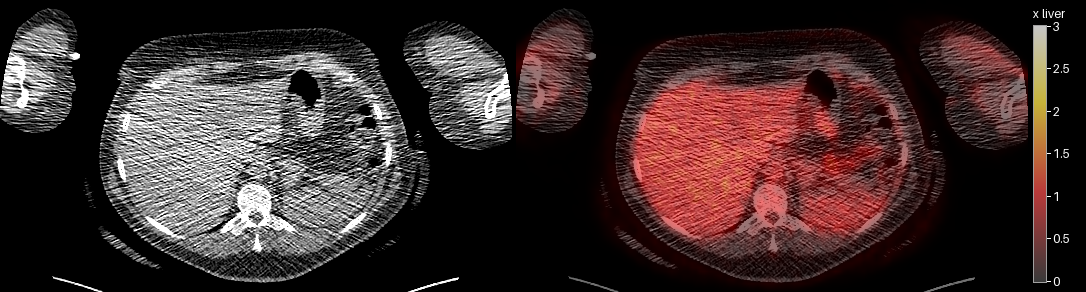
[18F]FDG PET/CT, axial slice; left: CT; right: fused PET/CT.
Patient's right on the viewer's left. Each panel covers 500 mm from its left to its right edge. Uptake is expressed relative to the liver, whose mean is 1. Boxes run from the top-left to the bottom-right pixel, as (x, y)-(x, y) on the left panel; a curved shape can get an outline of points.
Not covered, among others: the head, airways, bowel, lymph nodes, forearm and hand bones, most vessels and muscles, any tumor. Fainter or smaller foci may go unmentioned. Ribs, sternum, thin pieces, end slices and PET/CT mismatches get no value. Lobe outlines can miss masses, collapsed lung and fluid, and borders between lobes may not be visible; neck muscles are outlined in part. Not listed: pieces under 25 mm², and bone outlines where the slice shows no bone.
Abdomen.
Outlined structures:
- Liver: (124, 74)-(291, 231); here 1.1 times the whole liver's mean
- Spleen: (282, 183)-(369, 227); mean uptake 0.9 times the liver's
- Stomach: (285, 70)-(324, 141) and (275, 152)-(309, 188); mean uptake 0.5 times the liver's
- Aorta: (249, 158)-(267, 177); mean uptake 0.9 times the liver's
- Inferior vena cava: (226, 154)-(242, 169)
- Left deep back muscles: (261, 229)-(311, 253); mean uptake 0.3 times the liver's
- Right deep back muscles: (198, 232)-(253, 254); mean uptake 0.3 times the liver's
- Left humerus: (484, 76)-(509, 118); mean uptake 0.2 times the liver's
- Right humerus: (4, 56)-(28, 108); mean uptake 0.4 times the liver's
- Vertebrae (parts of two levels): (232, 184)-(282, 234) and (254, 237)-(260, 250); mean uptake 0.9 times the liver's
- Right ribs: (123, 114)-(130, 128) and (117, 158)-(123, 177) and (221, 214)-(239, 231) and (146, 217)-(174, 236)
- Left ribs: (374, 104)-(380, 117) and (386, 144)-(391, 162) and (343, 212)-(367, 231) and (273, 217)-(294, 231)